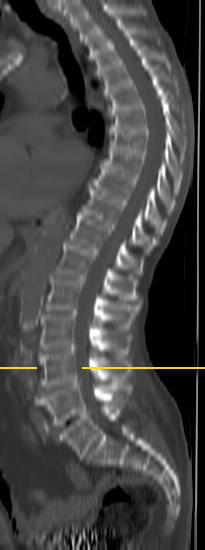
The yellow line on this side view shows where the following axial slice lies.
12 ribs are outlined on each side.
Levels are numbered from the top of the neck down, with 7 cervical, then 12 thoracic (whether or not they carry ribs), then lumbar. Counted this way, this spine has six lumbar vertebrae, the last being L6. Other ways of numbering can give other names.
The line crosses the L4 vertebral body.
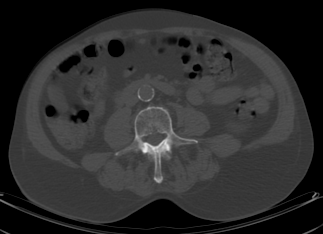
Axial CT, bone window.
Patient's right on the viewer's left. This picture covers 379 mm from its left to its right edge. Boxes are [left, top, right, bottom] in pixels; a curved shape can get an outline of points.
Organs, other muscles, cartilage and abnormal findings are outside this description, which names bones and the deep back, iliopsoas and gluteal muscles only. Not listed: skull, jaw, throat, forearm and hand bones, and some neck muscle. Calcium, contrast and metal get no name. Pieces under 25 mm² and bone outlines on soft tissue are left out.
Anatomy:
- L4: outline 148,107 164,109 171,120 173,132 181,138 196,141 173,145 170,151 165,150 160,154 160,182 154,179 155,160 148,152 129,150 116,154 133,142 135,118
- Left paraspinal muscles: [164, 147, 215, 191]
- Right paraspinal muscles: [100, 157, 152, 193]
- Left psoas muscle: [175, 106, 207, 135]
- Right psoas muscle: [105, 109, 130, 147]